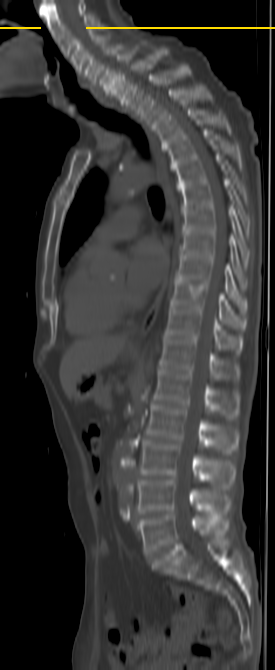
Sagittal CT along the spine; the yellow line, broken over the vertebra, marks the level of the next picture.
Level: C2.
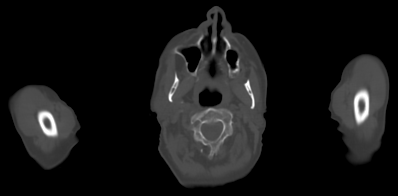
Transverse CT slice, bone window.
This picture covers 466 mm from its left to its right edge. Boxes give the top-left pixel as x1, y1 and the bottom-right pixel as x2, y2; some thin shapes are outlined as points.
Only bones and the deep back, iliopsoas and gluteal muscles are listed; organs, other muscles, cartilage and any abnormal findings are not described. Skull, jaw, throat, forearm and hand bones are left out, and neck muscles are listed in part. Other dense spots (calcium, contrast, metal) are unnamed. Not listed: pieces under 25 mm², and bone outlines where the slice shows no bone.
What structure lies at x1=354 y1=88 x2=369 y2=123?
Left humerus.
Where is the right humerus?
At x1=37 y1=109 x2=57 y2=136.
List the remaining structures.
C2: x1=191 y1=108 x2=232 y2=148
Part of C3: x1=209 y1=140 x2=222 y2=157 and x1=194 y1=133 x2=198 y2=138